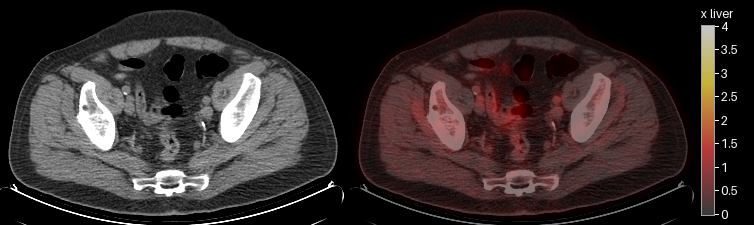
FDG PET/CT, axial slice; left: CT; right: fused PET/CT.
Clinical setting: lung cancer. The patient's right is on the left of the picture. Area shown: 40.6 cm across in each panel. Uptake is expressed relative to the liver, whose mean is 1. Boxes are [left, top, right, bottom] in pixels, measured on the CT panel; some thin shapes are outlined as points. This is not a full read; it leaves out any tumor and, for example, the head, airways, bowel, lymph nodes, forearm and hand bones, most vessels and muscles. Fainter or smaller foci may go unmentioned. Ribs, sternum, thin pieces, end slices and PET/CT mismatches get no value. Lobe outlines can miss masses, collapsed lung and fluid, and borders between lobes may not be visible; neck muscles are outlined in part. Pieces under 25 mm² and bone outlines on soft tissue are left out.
The slice passes through the pelvis.
Structures:
Left external iliac artery: [202, 97, 209, 103]
Right external iliac artery: [122, 86, 130, 94]
Left external iliac vein: [200, 106, 212, 118]
Right external iliac vein: [124, 100, 133, 114]
Left gluteus maximus: outline 298,133 301,137 298,156 292,162 243,180 219,193 208,191 210,181 239,159 258,153; mean uptake 0.3 times the liver's
Right gluteus maximus: [30, 137, 133, 197]; mean uptake 0.4 times the liver's
Left gluteus medius: [241, 80, 303, 150]; mean uptake 0.3 times the liver's
Right gluteus medius: [31, 87, 68, 147]; mean uptake 0.4 times the liver's
Left gluteus minimus: outline 271,77 280,79 271,110 249,132 263,98 264,84; mean uptake 0.5 times the liver's
Right gluteus minimus: [59, 85, 87, 141]; mean uptake 0.7 times the liver's
Left iliopsoas: [211, 62, 262, 107]; mean uptake 0.3 times the liver's
Right iliopsoas: [71, 70, 122, 112]; mean uptake 0.3 times the liver's
Left ilium: [221, 74, 260, 141]; mean uptake 0.5 times the liver's
Right ilium: [79, 82, 114, 149]; mean uptake 0.6 times the liver's
Sacrum: [133, 171, 207, 195]; mean uptake 0.4 times the liver's